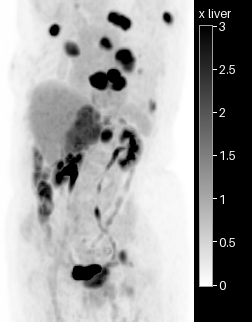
FDG PET of the trunk, maximum intensity projection, seen from 45° left of the front (left anterior oblique), from the shoulders to the upper thighs; darker means more uptake.
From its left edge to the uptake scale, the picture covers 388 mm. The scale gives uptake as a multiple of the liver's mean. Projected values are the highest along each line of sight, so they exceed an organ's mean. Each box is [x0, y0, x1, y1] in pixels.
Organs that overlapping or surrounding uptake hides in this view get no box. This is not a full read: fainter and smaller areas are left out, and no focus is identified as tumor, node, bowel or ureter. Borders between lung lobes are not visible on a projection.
Liver [28, 81, 102, 172]: projected value about 1.1 x the liver's mean. Spleen, [113, 99, 151, 140], projected value about 0.8 x the liver's mean. The left kidney is at [108, 126, 145, 177], peak above 3 times the liver's mean, the top of the scale. Right kidney [44, 144, 88, 190]: peak above 3 times the liver's mean, the top of the scale. The urinary bladder is at [69, 264, 109, 287], peak above 3 times the liver's mean, the top of the scale.
A focus of increased uptake lies in the chest, right of the midline, at [47, 24, 61, 37]; peak above 3 times the liver's mean, the top of the scale. An area of increased uptake lies in the lower chest or upper abdomen, left of the midline, covering [87, 69, 128, 92]; peak above 3 times the liver's mean, the top of the scale. There is a focus of increased uptake in the left lung field, in or next to the left lower lobe (peak above 3 times the liver's mean, the top of the scale), at [114, 47, 134, 71]. Focal uptake in the chest, left of the midline, at [106, 11, 132, 29]: peak above 3 times the liver's mean, the top of the scale. Focal uptake over the left deep back muscles, at [126, 147, 135, 158]: peak above 3 times the liver's mean, the top of the scale. There is a focus of increased uptake at the level of the lower neck or upper chest, 13 cm left of the midline (peak above 3 times the liver's mean, the top of the scale), at [161, 11, 174, 25].
Further increased uptake at [37, 180, 52, 202], [41, 204, 50, 215], [93, 206, 99, 217], [66, 152, 73, 158] and [34, 171, 39, 177] (brightest of these: peak above 3 times the liver's mean, the top of the scale) lies outside the named organs, though on this projection it may overlap them. There is also increased uptake at [118, 251, 125, 260] on this projection (peak uptake 2.4 times the liver's mean).